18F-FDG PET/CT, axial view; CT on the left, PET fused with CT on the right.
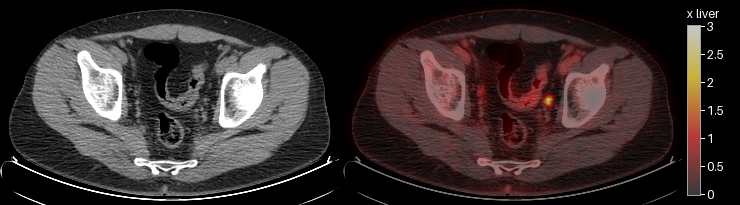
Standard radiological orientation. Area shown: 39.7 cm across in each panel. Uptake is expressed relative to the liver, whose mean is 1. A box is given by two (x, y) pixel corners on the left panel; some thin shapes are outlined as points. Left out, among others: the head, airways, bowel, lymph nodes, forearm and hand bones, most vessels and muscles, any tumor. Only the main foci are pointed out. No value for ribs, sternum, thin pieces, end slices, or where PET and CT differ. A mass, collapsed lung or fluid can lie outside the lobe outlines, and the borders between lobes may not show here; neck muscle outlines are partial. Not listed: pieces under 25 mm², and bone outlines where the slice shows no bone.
Pelvis.
Structures:
- Left external iliac or femoral artery: (228, 55)-(236, 62)
- Right external iliac artery: (110, 47)-(118, 54)
- Left external iliac or femoral vein: (216, 59)-(229, 74)
- Right external iliac vein: (117, 51)-(126, 64)
- Left gluteus maximus: (193, 130)-(291, 178); mean uptake 0.2 times the liver's
- Right gluteus maximus: outline (43, 115) (113, 139) (131, 160) (135, 168) (134, 174) (122, 174) (83, 153) (53, 128); mean uptake 0.2 times the liver's
- Left gluteus medius: (261, 69)-(305, 131); mean uptake 0.2 times the liver's
- Right gluteus medius: (34, 58)-(73, 123); mean uptake 0.3 times the liver's
- Left gluteus minimus: outline (274, 66) (280, 68) (278, 100) (261, 122) (248, 124) (265, 96); mean uptake 0.3 times the liver's
- Right gluteus minimus: (58, 53)-(93, 113); mean uptake 0.3 times the liver's
- Left iliopsoas: (230, 48)-(272, 71); mean uptake 0.2 times the liver's
- Right iliopsoas: (75, 41)-(118, 69); mean uptake 0.3 times the liver's
- Left ilium and acetabulum: (220, 64)-(264, 127); mean uptake 0.3 times the liver's
- Right ilium: (77, 51)-(121, 119); mean uptake 0.4 times the liver's
- Sacrum: (134, 159)-(196, 174)
There is increased uptake outside the named organs at (203, 98)-(206, 103) (peak uptake 2.4 times the liver's mean).